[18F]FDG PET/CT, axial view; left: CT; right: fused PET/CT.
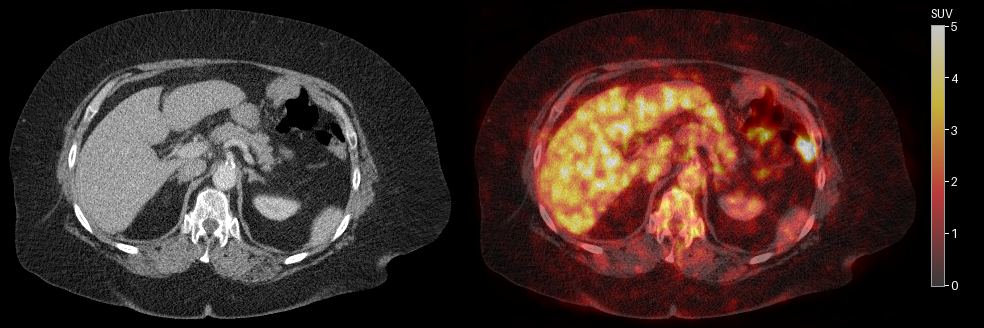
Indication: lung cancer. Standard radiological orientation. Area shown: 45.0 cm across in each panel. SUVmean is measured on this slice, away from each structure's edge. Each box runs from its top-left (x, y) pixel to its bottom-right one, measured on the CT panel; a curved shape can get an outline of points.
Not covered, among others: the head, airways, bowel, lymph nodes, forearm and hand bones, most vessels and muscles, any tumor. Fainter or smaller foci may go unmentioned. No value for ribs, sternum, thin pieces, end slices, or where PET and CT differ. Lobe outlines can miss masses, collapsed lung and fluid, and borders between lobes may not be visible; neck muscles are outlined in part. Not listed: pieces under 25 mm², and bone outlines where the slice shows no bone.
Abdominal level.
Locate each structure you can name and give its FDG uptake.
On this slice:
Left adrenal gland: (243, 168) to (264, 182)
Right adrenal gland: (169, 176) to (187, 184)
Left kidney: (254, 196) to (298, 219)
Liver: (75, 80) to (245, 233); SUVmean about 3.2
Pancreas: outline (225, 123) (241, 126) (249, 134) (261, 132) (267, 136) (271, 156) (276, 162) (271, 168) (265, 170) (251, 146) (239, 139) (212, 139) (212, 131); SUVmean about 2.3
Spleen: (308, 205) to (342, 245)
Stomach: (231, 103) to (259, 128); SUVmean about 3.3; in or next to it: peak SUV 5.0 in this picture
Aorta: (212, 165) to (236, 188); SUVmean about 2.7
Inferior vena cava: (178, 159) to (205, 179); SUVmean about 3.1
Portal and splenic vein: (174, 143) to (205, 158) and (242, 145) to (254, 164); SUVmean about 2.6
Left deep back muscles: (212, 243) to (271, 279); SUVmean about 0.9
Right deep back muscles: (135, 239) to (201, 273); SUVmean about 0.9
Vertebrae (parts of two levels): (191, 189) to (230, 245) and (200, 249) to (208, 262); SUVmean about 2.8
Right ribs: (85, 106) to (94, 118) and (69, 146) to (74, 167) and (75, 205) to (91, 233) and (184, 216) to (190, 230) and (117, 245) to (137, 253)
Left ribs: (348, 132) to (356, 147) and (354, 169) to (359, 188) and (332, 216) to (348, 241) and (229, 219) to (238, 236) and (285, 254) to (305, 264)
Further areas of uptake in the abdomen or pelvis: (334, 141) to (349, 159); peak over SUV 5, where the scale ends.